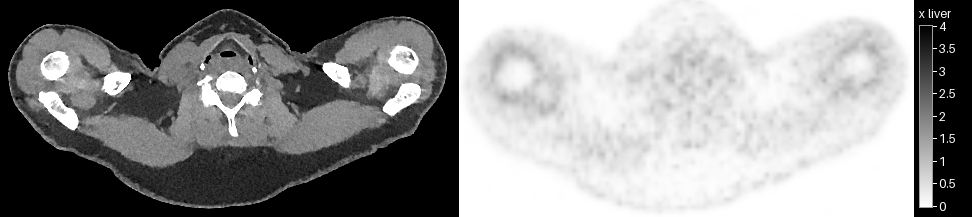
[18F]FDG PET/CT, transverse slice; left: CT; right: PET, darker meaning more uptake.
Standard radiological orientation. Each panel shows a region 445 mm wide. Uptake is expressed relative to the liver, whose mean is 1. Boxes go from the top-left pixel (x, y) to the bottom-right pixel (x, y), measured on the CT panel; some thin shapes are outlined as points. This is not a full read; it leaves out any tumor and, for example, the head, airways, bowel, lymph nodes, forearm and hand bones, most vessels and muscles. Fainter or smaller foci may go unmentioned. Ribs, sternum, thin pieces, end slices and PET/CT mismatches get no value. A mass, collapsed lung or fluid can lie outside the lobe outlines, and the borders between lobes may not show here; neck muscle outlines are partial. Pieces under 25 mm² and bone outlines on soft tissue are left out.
The slice passes through the middle of the neck.
On this slice:
Left deep back muscles (part): (238, 114) to (263, 139); mean uptake 0.4 times the liver's
Right deep back muscles (part): (198, 119) to (220, 139); mean uptake 0.3 times the liver's
Left clavicle: (322, 61) to (353, 84); mean uptake 0.2 times the liver's
Right clavicle: (79, 72) to (132, 94); mean uptake 0.3 times the liver's
Left humerus: (385, 42) to (420, 80); mean uptake 0.4 times the liver's
Right humerus: (37, 50) to (73, 84); mean uptake 0.3 times the liver's
Left scapula: (383, 79) to (419, 118); mean uptake 0.5 times the liver's
Right scapula: (39, 85) to (78, 132); mean uptake 0.6 times the liver's
Cervical vertebrae (parts of two levels): (219, 72) to (244, 91) and (216, 84) to (222, 91) and (242, 84) to (247, 92) and outline (203, 87) (215, 92) (229, 110) (238, 107) (248, 93) (259, 90) (261, 97) (258, 104) (249, 104) (236, 113) (233, 119) (236, 132) (233, 132) (229, 129) (228, 118) (218, 107) (203, 103); mean uptake 0.5 times the liver's